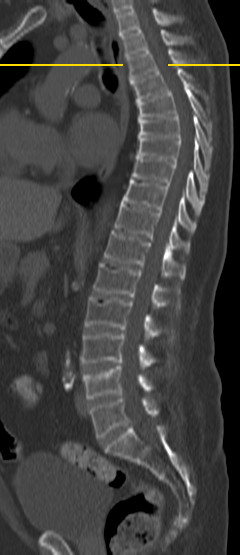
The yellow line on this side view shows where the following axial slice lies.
The line runs through the body of T4.
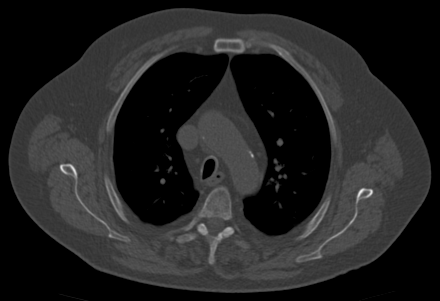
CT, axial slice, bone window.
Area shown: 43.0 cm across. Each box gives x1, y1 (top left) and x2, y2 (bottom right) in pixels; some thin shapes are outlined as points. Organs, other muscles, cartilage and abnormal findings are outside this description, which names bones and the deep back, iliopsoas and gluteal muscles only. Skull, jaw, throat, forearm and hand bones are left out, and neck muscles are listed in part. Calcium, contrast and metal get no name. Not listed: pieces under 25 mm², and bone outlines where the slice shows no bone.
Anatomy:
- T4 vertebra: x1=201 y1=188 x2=230 y2=219 and x1=208 y1=230 x2=232 y2=264 and x1=198 y1=229 x2=206 y2=234
- Part of T5: x1=178 y1=234 x2=195 y2=242 and x1=198 y1=223 x2=207 y2=233 and x1=221 y1=228 x2=232 y2=233
- Left 3rd rib: outline 289,56 306,72 320,92 332,118 335,142 327,115 315,89 311,87 307,78 285,59
- Left 4th rib: x1=296 y1=198 x2=329 y2=239
- Right 3rd rib: outline 161,54 130,86 107,133 111,111 131,78 147,61
- Right 4th rib: x1=105 y1=178 x2=129 y2=222
- Right 5th rib: x1=182 y1=216 x2=198 y2=230
- Sternum: x1=214 y1=38 x2=244 y2=52
- Left scapula: outline 361,188 371,189 372,194 358,202 353,221 321,248 320,257 297,260 299,256 316,250 351,220 355,212 356,196
- Right scapula: outline 68,163 76,170 76,188 81,201 113,231 126,237 127,240 109,236 105,225 83,207 75,194 74,179 60,169 61,164
- Left deep back muscles: x1=218 y1=242 x2=255 y2=267
- Right deep back muscles: x1=167 y1=240 x2=206 y2=265